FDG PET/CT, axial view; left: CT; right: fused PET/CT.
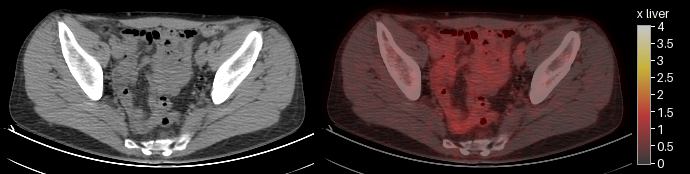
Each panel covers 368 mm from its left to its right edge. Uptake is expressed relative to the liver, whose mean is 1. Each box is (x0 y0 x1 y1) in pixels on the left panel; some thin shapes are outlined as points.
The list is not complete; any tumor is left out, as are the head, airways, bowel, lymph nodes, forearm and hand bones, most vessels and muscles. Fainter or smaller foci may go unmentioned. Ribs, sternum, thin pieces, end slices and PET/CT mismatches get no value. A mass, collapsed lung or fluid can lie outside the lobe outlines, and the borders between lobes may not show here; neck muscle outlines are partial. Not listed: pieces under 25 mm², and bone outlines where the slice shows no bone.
Pelvic level.
The left external iliac artery is at (200 42 206 49). Right external iliac artery: (109 37 115 45). Left external iliac vein: (195 50 205 65). Right external iliac vein: (111 45 122 58). Left gluteus maximus, (190 100 282 149), mean uptake 0.3 times the liver's. Right gluteus maximus, outline 29,87 104,122 118,134 123,147 115,148 91,134 47,119 35,108, mean uptake 0.3 times the liver's. Left gluteus medius (229 38 292 108): mean uptake 0.3 times the liver's. Right gluteus medius (25 31 63 95) and (73 99 86 108): mean uptake 0.3 times the liver's. Left gluteus minimus outline 270,35 276,37 271,63 250,84 237,91 261,56 263,43: mean uptake 0.2 times the liver's. The right gluteus minimus is at outline 50,25 55,29 60,56 76,81 78,90 60,77 50,61 46,47 46,32, mean uptake 0.4 times the liver's. Left iliopsoas (206 24 255 66): mean uptake 0.3 times the liver's. Right iliopsoas, (67 20 108 63), mean uptake 0.4 times the liver's. Left ilium, (212 32 261 103), mean uptake 0.4 times the liver's. The right ilium is at (59 22 102 99), mean uptake 0.5 times the liver's. Sacrum (141 136 188 155) and (125 140 138 147): mean uptake 0.3 times the liver's.